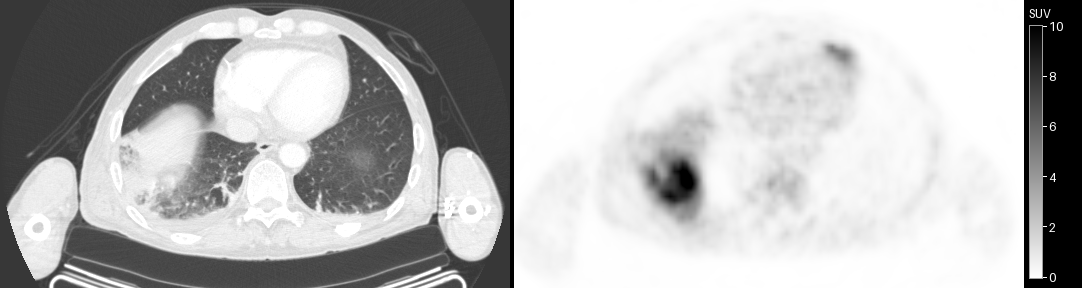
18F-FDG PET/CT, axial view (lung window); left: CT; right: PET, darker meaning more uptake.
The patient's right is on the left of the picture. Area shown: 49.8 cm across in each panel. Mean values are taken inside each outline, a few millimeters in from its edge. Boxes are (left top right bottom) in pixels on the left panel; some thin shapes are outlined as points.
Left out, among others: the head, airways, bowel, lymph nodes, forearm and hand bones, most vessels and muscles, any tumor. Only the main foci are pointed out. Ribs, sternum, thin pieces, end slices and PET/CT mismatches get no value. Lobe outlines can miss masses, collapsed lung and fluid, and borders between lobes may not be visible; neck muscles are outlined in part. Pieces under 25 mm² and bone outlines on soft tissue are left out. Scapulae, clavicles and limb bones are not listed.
Level of the lung bases and upper abdomen.
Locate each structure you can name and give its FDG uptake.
Liver (141 120 185 163): SUVmean about 2.5. Left lower lobe, (294 100 413 216), SUVmean about 0.3. Right lower lobe, outline 186,100 211,105 214,113 211,129 235,142 254,142 257,153 240,173 242,181 234,193 228,191 224,183 219,184 229,196 225,209 220,208 219,215 197,227 196,224 192,227 192,224 184,225 191,229 180,230 161,225 170,225 169,222 147,218 157,214 150,212 148,206 173,210 181,203 186,182 183,170 191,159 200,132 198,120 188,110 175,109 164,113 137,135 135,130 152,114 and (120 144 137 175) and (134 191 147 205), SUVmean about 0.4. Right middle lobe, (121 39 240 136), SUVmean about 0.2. Left upper lobe, (340 36 402 118), SUVmean about 0.2. The myocardium is at outline 318,53 331,54 342,60 348,76 347,95 330,124 317,132 294,133 284,129 272,115 271,97 292,68, SUVmean about 1.3 away from the focus. Right atrium, (215 71 262 124), SUVmean about 1.1. Left ventricle (281 62 339 124): SUVmean about 1.3. Right ventricle, (232 47 317 103), SUVmean about 1.1. Aorta, (280 144 307 167), SUVmean about 1.1. The inferior vena cava is at (226 117 257 141), SUVmean about 0.9. Left deep back muscles (274 224 328 244): SUVmean about 0.7. Right deep back muscles, (209 222 263 244), SUVmean about 0.6. Vertebra (237 160 303 226): SUVmean about 2.0. Right ribs: (137 56 165 83) and (111 111 122 141) and (111 164 122 192) and (127 207 150 229) and (172 233 200 243). The left ribs are at (378 59 407 93) and (414 125 424 153) and (408 165 419 187) and (385 199 402 219) and (335 224 359 235).
An area of increased uptake lies in the chest, right of the midline, next to the right lower lobe and the liver, covering (125 151 189 223); peak over SUV 10, where the scale ends. There is a focus of increased uptake at the edge of the myocardium (peak SUV 5.1 in this picture), at (314 46 334 61).